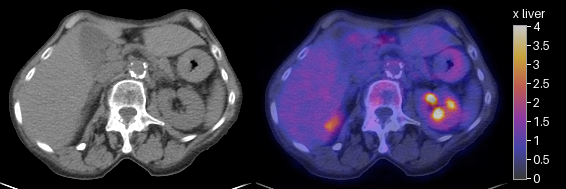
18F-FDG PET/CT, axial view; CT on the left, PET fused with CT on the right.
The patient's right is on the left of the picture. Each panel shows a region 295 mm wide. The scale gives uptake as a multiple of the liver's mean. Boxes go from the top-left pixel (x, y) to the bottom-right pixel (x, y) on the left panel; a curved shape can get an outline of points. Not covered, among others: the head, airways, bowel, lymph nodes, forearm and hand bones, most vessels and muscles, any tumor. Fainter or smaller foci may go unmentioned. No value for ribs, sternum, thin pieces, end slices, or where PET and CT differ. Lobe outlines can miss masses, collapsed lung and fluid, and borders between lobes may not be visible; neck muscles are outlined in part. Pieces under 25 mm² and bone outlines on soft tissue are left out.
Abdominal level.
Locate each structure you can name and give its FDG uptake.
| Structure | Location | Uptake |
|---|---|---|
| right adrenal gland | (88, 84) to (101, 101) | - |
| gallbladder | (80, 25) to (110, 58) | mean uptake 1.0 times the liver's |
| left kidney | (158, 88) to (203, 129) | mean uptake 1.9 times the liver's |
| liver | (22, 25) to (101, 145) and (143, 25) to (201, 55) and (95, 24) to (120, 40) | here 1.1 times the whole liver's mean outside the focus |
| pancreas | (150, 57) to (174, 78) | - |
| spleen | (204, 85) to (224, 126) | mean uptake 0.8 times the liver's |
| stomach | (177, 49) to (212, 81) | mean uptake 1.2 times the liver's |
| aorta | (129, 59) to (146, 76) | mean uptake 1.0 times the liver's |
| inferior vena cava | (95, 61) to (121, 81) | mean uptake 0.9 times the liver's |
| left deep back muscles | (134, 127) to (182, 163) | mean uptake 0.4 times the liver's |
| right deep back muscles | (62, 132) to (119, 170) | mean uptake 0.4 times the liver's |
| left psoas | (149, 95) to (157, 113) | - |
| right psoas | (98, 104) to (103, 113) | - |
| vertebrae (parts of two levels) | (106, 80) to (163, 130) and outline (135, 122) (139, 130) (134, 129) (128, 133) (127, 138) (130, 150) (125, 152) (122, 150) (124, 145) (122, 134) (115, 130) (114, 127) (117, 123) (121, 123) (125, 129) (128, 129) | mean uptake 1.2 times the liver's |
| right ribs | (42, 47) to (51, 58) and (26, 68) to (34, 79) and (15, 102) to (20, 121) and (38, 142) to (51, 151) and (76, 144) to (84, 149) | - |
| left ribs | (213, 48) to (220, 57) and (222, 69) to (226, 79) and (230, 92) to (234, 103) and (213, 118) to (224, 129) and (183, 135) to (195, 140) | - |
On PET there is increased uptake at (168, 93) to (200, 122), in or next to the left kidney (peak above 4 times the liver's mean, the top of the scale).
There is a focus of increased uptake over the liver (peak uptake 2.8 times the liver's mean), at (69, 117) to (82, 130).